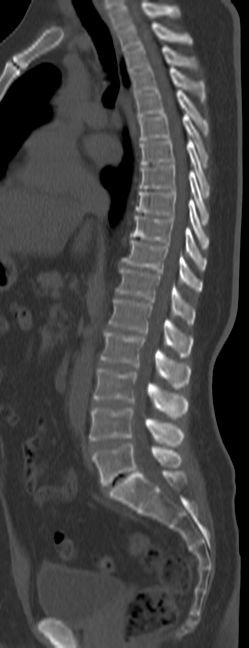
CT, curved sagittal reformat along the spine, bone window.
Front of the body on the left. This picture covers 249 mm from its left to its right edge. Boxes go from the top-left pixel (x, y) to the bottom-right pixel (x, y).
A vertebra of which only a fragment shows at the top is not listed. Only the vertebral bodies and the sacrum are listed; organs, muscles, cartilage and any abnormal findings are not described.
The vertebral bodies shown are:
- T1: (110, 8) to (129, 26)
- T2: (118, 28) to (138, 47)
- T3: (125, 49) to (145, 69)
- T4: (131, 70) to (155, 92)
- T5: (136, 93) to (162, 115)
- T6: (141, 117) to (168, 139)
- T7: (142, 141) to (172, 162)
- T8: (142, 168) to (174, 188)
- T9: (139, 192) to (176, 215)
- T10: (136, 216) to (172, 242)
- T11: (129, 243) to (166, 271)
- T12: (119, 270) to (159, 299)
- L1: (111, 300) to (149, 329)
- L2: (103, 333) to (143, 362)
- L3: (95, 369) to (135, 399)
- L4: (91, 408) to (132, 440)
- L5: (94, 444) to (134, 482)
- Sacrum and coccyx: (108, 468) to (210, 635)